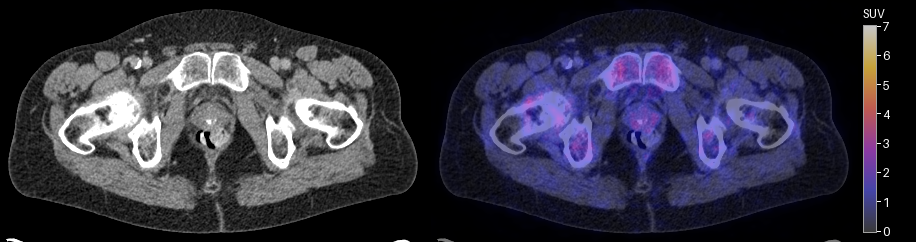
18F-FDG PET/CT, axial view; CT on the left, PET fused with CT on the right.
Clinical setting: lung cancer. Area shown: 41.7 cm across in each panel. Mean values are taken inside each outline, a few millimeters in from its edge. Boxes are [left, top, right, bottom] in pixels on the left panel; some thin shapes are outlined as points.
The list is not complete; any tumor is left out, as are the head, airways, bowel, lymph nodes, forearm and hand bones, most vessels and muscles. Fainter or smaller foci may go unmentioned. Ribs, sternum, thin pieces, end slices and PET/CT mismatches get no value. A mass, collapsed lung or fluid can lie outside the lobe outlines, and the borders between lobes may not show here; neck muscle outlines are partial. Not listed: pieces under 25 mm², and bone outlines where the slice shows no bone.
Pelvis.
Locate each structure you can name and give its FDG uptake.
On this slice:
- Left femoral artery: [282, 59, 290, 69]
- Right femoral artery: [129, 58, 141, 67]
- Left femoral vein: [271, 58, 281, 69]
- Right femoral vein: [142, 58, 151, 67]
- Left gluteus maximus: [237, 144, 370, 204]; SUVmean about 0.6
- Right gluteus maximus: [63, 153, 193, 207]; SUVmean about 0.7
- Left iliopsoas: [292, 70, 322, 93]; SUVmean about 1.0
- Right iliopsoas: [94, 70, 127, 90]; SUVmean about 0.9
- Left pubic bone: [212, 51, 248, 90]; SUVmean about 2.1
- Left ischium: [266, 116, 294, 167]; SUVmean about 1.5
- Right ischium: [129, 116, 161, 167]; SUVmean about 1.7
- Right pubic bone: [169, 51, 210, 90]; SUVmean about 2.1
- Left femur: [294, 97, 362, 148]; SUVmean about 0.8
- Right femur: [59, 91, 140, 153]; SUVmean about 1.1